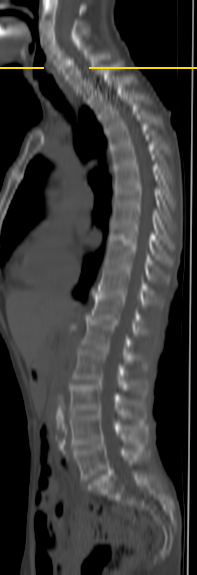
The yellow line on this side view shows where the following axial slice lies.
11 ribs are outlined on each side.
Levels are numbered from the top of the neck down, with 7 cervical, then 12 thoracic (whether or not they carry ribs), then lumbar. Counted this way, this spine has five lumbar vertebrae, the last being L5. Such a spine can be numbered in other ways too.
The line runs through the body of C6.
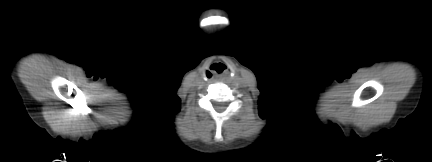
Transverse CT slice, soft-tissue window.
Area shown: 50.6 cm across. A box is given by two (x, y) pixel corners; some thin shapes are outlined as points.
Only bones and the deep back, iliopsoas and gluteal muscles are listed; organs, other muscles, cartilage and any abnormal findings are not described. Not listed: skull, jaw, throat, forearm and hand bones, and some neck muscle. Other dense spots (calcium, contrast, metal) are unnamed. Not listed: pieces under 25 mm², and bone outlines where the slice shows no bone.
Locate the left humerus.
At (353, 80)-(383, 105).
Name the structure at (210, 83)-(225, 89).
Part of C5.
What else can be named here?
C6 vertebra: (199, 88)-(233, 109)
Part of C7: outline (206, 101) (216, 113) (224, 112) (233, 102) (241, 102) (240, 106) (221, 123) (220, 140) (215, 138) (217, 124) (203, 103)
Right deep back muscles (part): (194, 117)-(212, 137)
Right humerus: (51, 76)-(89, 112)
Left deep back muscles (part): (224, 120)-(240, 138)